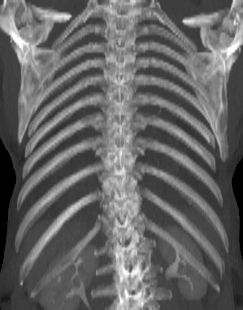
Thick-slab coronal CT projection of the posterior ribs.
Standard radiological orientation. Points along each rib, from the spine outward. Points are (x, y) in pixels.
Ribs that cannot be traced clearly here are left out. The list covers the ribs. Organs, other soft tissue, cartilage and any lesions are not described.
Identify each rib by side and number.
Right 1st rib: (95, 5)
Left 1st rib: (153, 6)
Right 2nd rib: (94, 14) (71, 26)
Left 2nd rib: (151, 16) (172, 27)
Right 3rd rib: (92, 29) (71, 41)
Left 3rd rib: (150, 29) (171, 37)
Right 4th rib: (91, 46) (71, 57)
Left 4th rib: (150, 45) (171, 53)
Right 5th rib: (91, 64) (70, 75) (48, 92)
Left 5th rib: (150, 61) (170, 69) (189, 83)
Right 6th rib: (90, 80) (69, 94) (48, 109)
Left 6th rib: (149, 79) (169, 86) (190, 99)
Right 7th rib: (90, 100) (69, 111) (48, 126)
Left 7th rib: (148, 99) (169, 105) (190, 120)
Right 8th rib: (90, 120) (69, 130) (48, 146)
Left 8th rib: (148, 119) (169, 127) (189, 142)
Right 9th rib: (89, 143) (68, 154) (48, 168)
Left 9th rib: (148, 144) (168, 150) (189, 164)
Right 10th rib: (89, 170) (69, 182) (49, 197)
Left 10th rib: (148, 169) (169, 179) (190, 195)
Right 11th rib: (91, 198) (71, 210) (53, 228)
Left 11th rib: (149, 194) (171, 209) (196, 233)
Right 12th rib: (95, 229) (78, 247) (61, 265)
Left 12th rib: (153, 226) (178, 246) (203, 270)